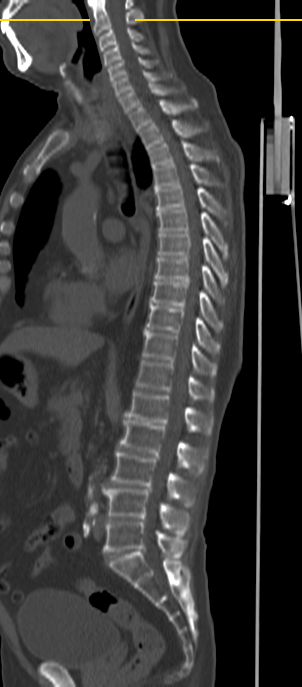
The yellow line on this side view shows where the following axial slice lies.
The line runs through the body of C2.
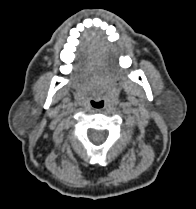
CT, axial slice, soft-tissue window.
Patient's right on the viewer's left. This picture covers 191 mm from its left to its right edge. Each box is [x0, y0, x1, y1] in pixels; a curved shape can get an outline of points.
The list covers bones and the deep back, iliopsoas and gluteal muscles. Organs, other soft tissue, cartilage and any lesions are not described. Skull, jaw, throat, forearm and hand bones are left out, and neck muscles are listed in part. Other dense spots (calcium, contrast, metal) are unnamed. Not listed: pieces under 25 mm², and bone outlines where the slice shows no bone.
Structures:
- C2 vertebra: [74, 112, 120, 165]